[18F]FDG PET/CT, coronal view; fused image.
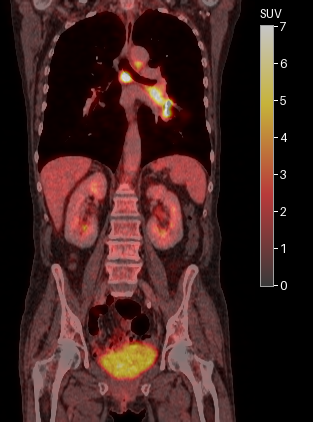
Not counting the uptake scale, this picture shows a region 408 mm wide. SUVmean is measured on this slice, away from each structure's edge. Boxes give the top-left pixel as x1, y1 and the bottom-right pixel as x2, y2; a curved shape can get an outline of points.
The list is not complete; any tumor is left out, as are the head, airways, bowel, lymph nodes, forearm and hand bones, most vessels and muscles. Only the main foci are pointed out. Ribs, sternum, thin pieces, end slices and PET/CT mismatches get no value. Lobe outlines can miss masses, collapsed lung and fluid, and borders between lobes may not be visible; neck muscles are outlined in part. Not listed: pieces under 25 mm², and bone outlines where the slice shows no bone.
The plane lies in the middle of the trunk.
Left adrenal: x1=149 y1=173 x2=155 y2=175. The right adrenal is at x1=94 y1=165 x2=99 y2=168. The bladder is at x1=98 y1=347 x2=156 y2=378, SUV up to 6.0 here. The left kidney is at x1=146 y1=184 x2=182 y2=248, mean SUV 1.9. The right kidney is at x1=64 y1=171 x2=106 y2=247, mean SUV 1.8. Liver, x1=41 y1=156 x2=90 y2=228, mean SUV 1.9. Lower lobe of the left lung x1=138 y1=84 x2=209 y2=172: mean SUV 0.4. Lower lobe of the right lung x1=39 y1=73 x2=126 y2=170: mean SUV 0.3. Upper lobe of the left lung, x1=133 y1=11 x2=202 y2=89, mean SUV 0.3. The upper lobe of the right lung is at x1=49 y1=13 x2=124 y2=85, mean SUV 0.3. The spleen is at x1=157 y1=154 x2=205 y2=203, mean SUV 1.9. The stomach with its contents is at x1=150 y1=163 x2=162 y2=170. Left atrium at x1=122 y1=92 x2=132 y2=104. Aorta x1=124 y1=122 x2=140 y2=175 and x1=130 y1=47 x2=148 y2=63: mean SUV 1.5. The left iliac vein is at outline 140,279 148,283 148,286 154,294 157,302 156,310 152,307 149,298 142,290 139,284, mean SUV 1.1. Right iliac vein at x1=95 y1=281 x2=105 y2=303. Pulmonary artery, x1=142 y1=68 x2=166 y2=85, mean SUV 1.4. Left gluteus medius, x1=193 y1=276 x2=219 y2=350, mean SUV 0.7. Right gluteus medius, x1=27 y1=276 x2=54 y2=357, mean SUV 0.7. Left gluteus minimus, x1=187 y1=304 x2=207 y2=353, mean SUV 0.8. Right gluteus minimus outline 57,302 61,309 57,337 52,346 39,355 50,331: mean SUV 0.6. The left iliopsoas muscle is at outline 142,221 146,225 148,241 162,266 167,293 170,296 177,283 181,283 181,301 179,302 179,307 171,316 166,316 163,312 149,275, mean SUV 0.8. The right iliopsoas muscle is at outline 104,221 106,221 106,226 103,236 104,247 101,271 85,312 82,318 78,318 67,303 65,281 68,281 72,292 76,296 80,298 83,295 84,270, mean SUV 0.8. Left iliac bone and acetabulum outline 190,264 197,266 197,273 190,285 189,299 187,300 187,337 191,344 189,348 176,348 169,353 165,358 165,367 161,370 160,364 166,340 167,321 176,312 182,301 183,276: mean SUV 1.1. The left ischiopubic ramus is at x1=141 y1=383 x2=150 y2=395. Right iliac bone and acetabulum outline 54,263 60,266 61,275 63,276 63,292 68,307 80,321 80,331 82,332 88,364 87,368 83,365 83,358 75,350 67,346 60,346 58,342 61,331 62,304 56,281 51,271 51,264: mean SUV 1.1. Right ischiopubic ramus at x1=97 y1=383 x2=107 y2=393. Sacrum at x1=111 y1=291 x2=132 y2=295. The right clavicle is at x1=79 y1=0 x2=85 y2=3. Left femur, x1=168 y1=345 x2=218 y2=421, mean SUV 0.6. Right femur, x1=32 y1=345 x2=79 y2=421, mean SUV 0.6. Left humerus at x1=202 y1=0 x2=217 y2=7. Right humerus x1=33 y1=0 x2=50 y2=8: mean SUV 0.5. Vertebrae (parts of six levels), x1=119 y1=0 x2=134 y2=8 and x1=116 y1=182 x2=133 y2=192 and x1=111 y1=197 x2=138 y2=215 and x1=108 y1=219 x2=140 y2=239 and x1=106 y1=240 x2=138 y2=258 and x1=106 y1=263 x2=140 y2=282, mean SUV 1.8. The right ribs are at x1=86 y1=11 x2=95 y2=16 and x1=65 y1=23 x2=74 y2=29 and x1=53 y1=36 x2=58 y2=40 and x1=49 y1=49 x2=53 y2=57 and x1=45 y1=66 x2=49 y2=74 and x1=43 y1=84 x2=48 y2=93 and x1=42 y1=103 x2=45 y2=112 and x1=39 y1=122 x2=42 y2=134 and x1=34 y1=150 x2=38 y2=160 and x1=37 y1=182 x2=40 y2=190 and x1=44 y1=214 x2=47 y2=218. Left ribs at x1=158 y1=9 x2=166 y2=12 and x1=177 y1=15 x2=186 y2=22 and x1=193 y1=30 x2=197 y2=35 and x1=198 y1=41 x2=202 y2=50 and x1=201 y1=58 x2=205 y2=67 and x1=203 y1=77 x2=207 y2=87 and x1=203 y1=98 x2=207 y2=106 and x1=206 y1=120 x2=209 y2=132 and x1=210 y1=150 x2=212 y2=160 and x1=208 y1=182 x2=211 y2=190 and x1=203 y1=210 x2=206 y2=215.
A focus of increased uptake lies in the chest, near the midline, next to the lower lobe of the right lung, at x1=119 y1=69 x2=132 y2=83; peak above the display maximum of SUV 7. A focus of increased uptake lies in the chest, left of the midline, next to the lower lobe of the left lung, at x1=142 y1=84 x2=173 y2=117; peak above the display maximum of SUV 7. There is a focus of increased uptake in the chest, left of the midline, next to the aorta (SUV up to 4.9 here), at x1=133 y1=62 x2=140 y2=70.